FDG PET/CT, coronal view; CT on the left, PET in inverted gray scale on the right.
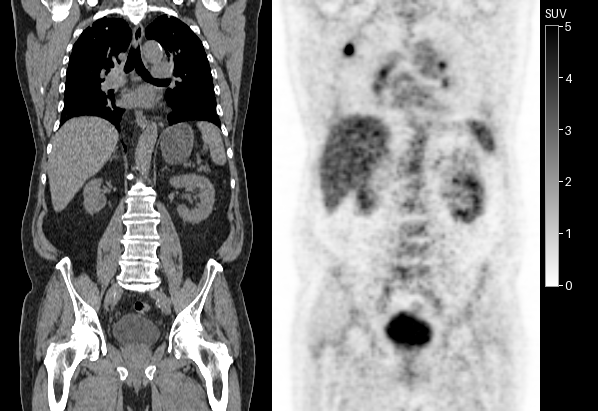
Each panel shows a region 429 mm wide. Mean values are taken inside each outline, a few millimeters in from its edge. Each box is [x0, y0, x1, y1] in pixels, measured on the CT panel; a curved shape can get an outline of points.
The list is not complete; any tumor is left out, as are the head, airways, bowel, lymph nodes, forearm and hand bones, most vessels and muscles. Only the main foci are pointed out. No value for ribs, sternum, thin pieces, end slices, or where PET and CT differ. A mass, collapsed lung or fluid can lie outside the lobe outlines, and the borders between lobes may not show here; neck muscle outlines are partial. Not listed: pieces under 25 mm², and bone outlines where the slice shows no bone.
The plane lies in the middle of the trunk.
On this slice:
- Left adrenal gland: [162, 165, 167, 170]
- Right adrenal gland: [110, 152, 117, 160]
- Urinary bladder: [113, 313, 158, 344]; peak over SUV 5, where the scale ends
- Left kidney: [169, 175, 213, 222]; SUVmean about 3.2, similar to the liver
- Right kidney: [83, 178, 105, 213]; SUVmean about 3.1, similar to the liver
- Liver: [47, 116, 117, 211]; SUVmean about 3.3
- Left lower lobe: [167, 98, 219, 127]; SUVmean about 1.0, well below the liver
- Right lower lobe: [59, 94, 123, 130]; SUVmean about 1.1, well below the liver
- Right middle lobe: [64, 84, 103, 98]
- Left upper lobe: [145, 15, 213, 106]; SUVmean about 0.9, well below the liver
- Right upper lobe: [65, 17, 130, 87]; SUVmean about 0.9, well below the liver
- Pancreas: [198, 165, 209, 172]
- Spleen: [197, 122, 225, 164]; SUVmean about 2.8, below the liver
- Stomach: [160, 124, 193, 162]; SUVmean about 1.0, well below the liver
- Left atrium: [123, 86, 153, 106]; SUVmean about 2.4, below the liver
- Aorta: [134, 122, 156, 174] and [144, 41, 162, 61]; SUVmean about 2.6, below the liver
- Left iliac vein: [150, 289, 170, 314]; SUVmean about 2.3, below the liver
- Right iliac vein: [104, 282, 119, 307]
- Portal and splenic vein: [197, 158, 200, 164]
- Pulmonary artery: [151, 62, 170, 78] and [106, 75, 122, 87]; SUVmean about 2.4, below the liver
- Left gluteus medius: [214, 274, 234, 335]; SUVmean about 0.9
- Right gluteus medius: [35, 272, 61, 348]; SUVmean about 0.9
- Left gluteus minimus: [202, 291, 217, 337]; SUVmean about 1.2
- Right gluteus minimus: [54, 287, 73, 339]; SUVmean about 1.1
- Left iliopsoas: outline 159,203 166,210 178,240 180,282 184,283 188,280 197,282 203,270 206,272 206,279 202,288 180,311 177,311 172,303 167,280 161,267 159,250 162,237 159,230 161,214 157,207; SUVmean about 1.0
- Right iliopsoas: outline 118,205 122,206 122,211 119,218 121,234 117,264 102,289 96,307 92,307 75,290 73,278 86,276 94,283 99,282 97,263 102,238; SUVmean about 0.9
- Left ilium and acetabulum: outline 209,259 213,259 222,269 215,272 203,300 199,312 201,329 199,333 194,331 181,333 175,341 174,339 172,340 171,348 168,352 167,347 171,327 177,315 203,288 207,279; SUVmean about 1.5
- Left inferior pubic (ischiopubic) ramus: [145, 364, 154, 380]; SUVmean about 1.4
- Right ilium and acetabulum: outline 63,257 69,259 69,277 74,290 91,306 97,317 103,342 105,343 105,354 102,354 100,345 98,346 92,337 86,333 73,333 71,329 75,322 73,300 59,268 56,267; SUVmean about 1.4
- Right inferior pubic (ischiopubic) ramus: [118, 366, 127, 380]
- Sacrum: [120, 283, 154, 292]
- Left clavicle: [173, 0, 182, 5]
- Right clavicle: [88, 0, 96, 7]
- Left femur: [175, 328, 231, 410]; SUVmean about 0.9
- Right femur: [44, 330, 98, 410]; SUVmean about 1.0
- Left humerus: [202, 0, 225, 10]; SUVmean about 0.6
- Right humerus: [42, 0, 71, 14]; SUVmean about 0.6
- Right scapula: [52, 11, 67, 22] and [78, 0, 83, 3]
- Vertebrae (parts of 8 levels): [123, 0, 144, 5] and [123, 2, 146, 20] and [132, 21, 138, 23] and [128, 182, 152, 194] and [124, 197, 157, 217] and [123, 220, 158, 237] and [121, 240, 158, 260] and [118, 261, 158, 281]; SUVmean about 2.3
- Right ribs: outline 106,9 108,9 109,11 111,11 112,9 121,9 122,14 117,10 113,10 112,12 107,12 103,16 95,18 94,20 93,17 96,13 98,13 99,11 105,11 and [73, 30, 81, 37] and [67, 45, 70, 52] and [63, 56, 68, 63] and [60, 68, 65, 78] and [59, 83, 63, 93] and [59, 101, 62, 112] and [54, 120, 58, 130] and [47, 145, 50, 153] and [42, 175, 44, 183]
- Left ribs: [161, 8, 176, 16] and [190, 26, 199, 33] and [202, 41, 208, 48] and [207, 54, 211, 61] and [212, 69, 215, 78] and [214, 86, 218, 95] and [216, 105, 221, 115] and [221, 126, 227, 136] and [228, 148, 231, 157] and [231, 178, 233, 187]
A focus of increased uptake lies in the right lung field, in or next to the right upper lobe, at [72, 43, 80, 53]; peak over SUV 5, where the scale ends.